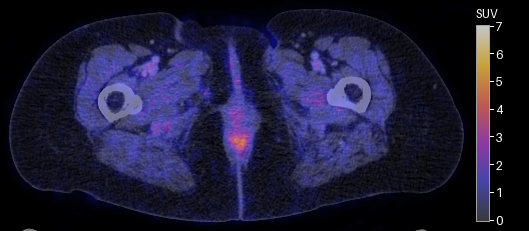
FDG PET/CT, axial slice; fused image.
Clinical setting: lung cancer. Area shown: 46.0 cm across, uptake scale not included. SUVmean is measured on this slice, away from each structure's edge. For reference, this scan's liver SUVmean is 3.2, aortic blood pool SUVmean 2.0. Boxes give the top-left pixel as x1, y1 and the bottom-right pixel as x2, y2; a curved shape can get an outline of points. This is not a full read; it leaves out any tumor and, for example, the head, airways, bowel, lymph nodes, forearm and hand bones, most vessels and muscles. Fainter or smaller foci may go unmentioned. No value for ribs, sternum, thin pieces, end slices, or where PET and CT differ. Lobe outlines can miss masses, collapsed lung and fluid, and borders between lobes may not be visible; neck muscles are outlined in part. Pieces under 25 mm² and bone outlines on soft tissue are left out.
Level of the upper thighs, below the pelvic bones.
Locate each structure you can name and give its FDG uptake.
Structures:
- Left gluteus maximus: x1=299 y1=126 x2=381 y2=184; SUVmean 0.8
- Right gluteus maximus: x1=97 y1=133 x2=190 y2=187; SUVmean 0.9
- Left femur: x1=327 y1=76 x2=370 y2=112; SUVmean 0.9
- Right femur: x1=98 y1=83 x2=141 y2=121; SUVmean 0.8